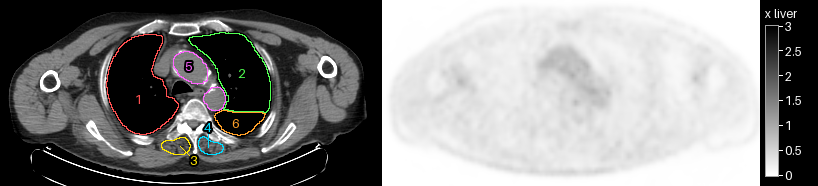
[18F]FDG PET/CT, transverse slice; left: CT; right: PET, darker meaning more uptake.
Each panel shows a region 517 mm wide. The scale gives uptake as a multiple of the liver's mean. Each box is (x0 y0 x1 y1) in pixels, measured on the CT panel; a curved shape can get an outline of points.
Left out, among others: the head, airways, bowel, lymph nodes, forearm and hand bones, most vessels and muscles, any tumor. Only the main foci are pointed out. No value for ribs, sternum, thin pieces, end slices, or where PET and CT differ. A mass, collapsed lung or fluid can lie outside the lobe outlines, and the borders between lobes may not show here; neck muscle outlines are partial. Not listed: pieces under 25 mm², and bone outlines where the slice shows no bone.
Chest.
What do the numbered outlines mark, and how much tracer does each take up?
1: right upper lobe, mean uptake 0.3 times the liver's
2: left upper lobe, mean uptake 0.2 times the liver's
3: right deep back muscles, mean uptake 0.3 times the liver's
4: left deep back muscles, mean uptake 0.3 times the liver's
5: aorta, mean uptake 0.7 times the liver's
6: left lower lobe, mean uptake 0.2 times the liver's
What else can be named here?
Left humerus: (318 56 336 77); mean uptake 0.3 times the liver's
Right humerus: (40 70 59 91); mean uptake 0.2 times the liver's
Left scapula: outline 292,122 295,126 292,132 282,142 264,152 262,149 272,145
Right scapula: outline 90,120 113,147 121,151 131,152 129,161 123,161 123,157 117,150 95,137 88,130 86,125
Sternum: (170 23 199 35)
Vertebrae (parts of two levels): (181 99 208 120) and outline 184,123 189,127 190,130 182,128 182,132 175,138 171,140 167,137 169,134 175,131 179,125 and (196 124 206 131) and outline 182,129 191,132 206,130 201,132 196,137 195,152 193,142 188,135 182,131 and (207 132 218 140)
Right ribs: (134 29 141 34) and (100 54 111 106) and (169 115 180 129) and (133 135 151 144)
Left ribs: (256 45 272 72) and (258 113 274 136) and outline 209,118 221,132 231,136 233,138 233,142 228,143 222,140 220,136 207,124 206,122